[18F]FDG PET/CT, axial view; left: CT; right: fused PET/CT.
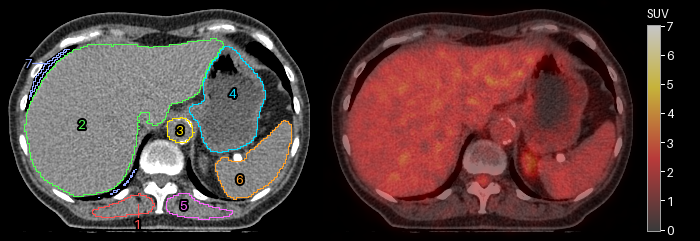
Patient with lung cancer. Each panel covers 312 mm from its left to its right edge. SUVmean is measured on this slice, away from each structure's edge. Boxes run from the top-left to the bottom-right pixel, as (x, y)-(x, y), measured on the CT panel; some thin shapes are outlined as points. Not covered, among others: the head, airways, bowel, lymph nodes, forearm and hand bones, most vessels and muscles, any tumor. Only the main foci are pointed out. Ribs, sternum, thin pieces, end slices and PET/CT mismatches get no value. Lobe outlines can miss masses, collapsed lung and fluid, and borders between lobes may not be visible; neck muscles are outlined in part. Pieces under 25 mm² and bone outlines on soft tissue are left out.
Level of the lung bases and upper abdomen.
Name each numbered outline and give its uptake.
1: right deep back muscles, SUVmean about 0.7
2: liver, SUVmean about 2.3
3: aorta, SUVmean about 2.0, similar to the liver
4: stomach, SUVmean about 1.1, below the liver
5: left deep back muscles, SUVmean about 0.8
6: spleen, SUVmean about 1.9, below the liver
7: right lower lobe
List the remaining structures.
Left kidney: (198, 155)-(208, 174)
Left lower lobe: outline (250, 43) (259, 43) (273, 53) (285, 72) (289, 91) (277, 70) (250, 51) and (187, 166)-(209, 196)
Inferior vena cava: (138, 113)-(148, 122)
Vertebra: (141, 163)-(179, 174) and outline (152, 183) (160, 189) (171, 186) (176, 190) (169, 192) (163, 198) (162, 213) (155, 211) (158, 206) (157, 198) (144, 191)
Right ribs: (63, 40)-(72, 43) and (32, 63)-(42, 76) and (21, 95)-(26, 108) and (20, 135)-(26, 152) and (52, 189)-(71, 200) and (113, 189)-(128, 199)
Left ribs: (258, 35)-(271, 48) and (284, 66)-(293, 80) and (294, 98)-(299, 112) and (292, 137)-(299, 154) and (252, 187)-(269, 200) and (193, 190)-(206, 199)